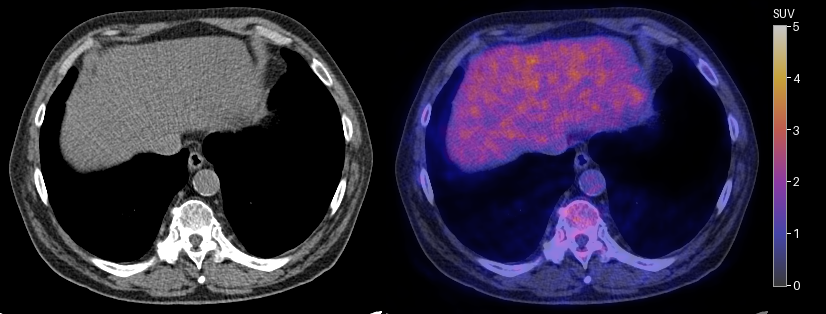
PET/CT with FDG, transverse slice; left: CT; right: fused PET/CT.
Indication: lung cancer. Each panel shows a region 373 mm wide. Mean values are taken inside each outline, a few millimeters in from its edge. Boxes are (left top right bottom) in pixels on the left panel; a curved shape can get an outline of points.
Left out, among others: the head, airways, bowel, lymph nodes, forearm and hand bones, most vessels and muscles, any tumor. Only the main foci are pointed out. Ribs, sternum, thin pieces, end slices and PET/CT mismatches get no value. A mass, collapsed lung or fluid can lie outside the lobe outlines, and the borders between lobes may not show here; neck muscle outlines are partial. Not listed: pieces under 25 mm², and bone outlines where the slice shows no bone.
Level of the lung bases and upper abdomen.
| Structure | Location | Uptake |
|---|---|---|
| liver | (63 37 260 167) | SUVmean 2.1 |
| left lower lobe | (204 104 343 257) | SUVmean 0.2 |
| right lower lobe | (39 99 188 261) | SUVmean 0.4 |
| right middle lobe | (50 68 75 100) | - |
| left upper lobe | (269 50 337 110) | SUVmean 0.1 |
| aorta | (193 168 220 195) | SUVmean 1.3 |
| inferior vena cava | (149 133 180 155) | SUVmean 1.4 |
| left deep back muscles | (204 258 252 286) | SUVmean 0.7 |
| right deep back muscles | (141 258 194 289) | SUVmean 0.6 |
| vertebrae (parts of two levels) | (167 201 215 263) and (186 248 211 267) and (216 253 223 260) | SUVmean 1.8 |
| right ribs | (35 104 45 126) and (35 170 48 204) and outline 172,228 176,230 177,238 165,246 162,259 142,270 129,275 116,275 93,261 97,259 116,265 142,264 156,256 158,245 | - |
| left ribs | (312 59 331 86) and (343 116 351 141) and (330 181 345 215) and outline 216,226 232,247 250,258 286,260 269,270 235,261 213,237 | - |